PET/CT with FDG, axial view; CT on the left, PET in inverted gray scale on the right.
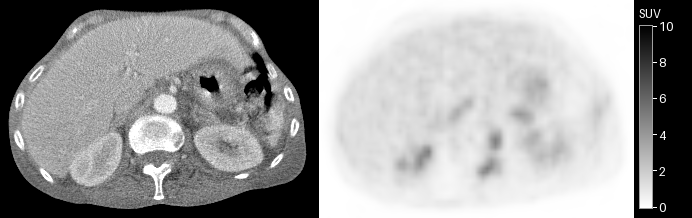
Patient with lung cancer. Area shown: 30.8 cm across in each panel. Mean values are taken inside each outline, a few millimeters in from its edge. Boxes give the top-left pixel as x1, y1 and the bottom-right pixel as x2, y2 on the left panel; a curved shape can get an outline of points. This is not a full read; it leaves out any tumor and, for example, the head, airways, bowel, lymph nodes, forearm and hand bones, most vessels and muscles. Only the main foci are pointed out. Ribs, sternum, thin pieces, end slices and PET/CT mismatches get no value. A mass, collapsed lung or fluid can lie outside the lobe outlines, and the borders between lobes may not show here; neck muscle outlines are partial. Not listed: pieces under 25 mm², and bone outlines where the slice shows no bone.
Abdominal level.
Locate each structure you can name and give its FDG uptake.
Left adrenal: x1=191 y1=108 x2=206 y2=120. Right adrenal: x1=111 y1=117 x2=124 y2=130. Left kidney, x1=194 y1=125 x2=263 y2=171, mean SUV 2.0. Right kidney x1=70 y1=131 x2=121 y2=185: mean SUV 2.5. The liver is at x1=22 y1=17 x2=243 y2=176, mean SUV 1.4. Spleen: x1=262 y1=114 x2=275 y2=130. The stomach with its contents is at x1=193 y1=63 x2=233 y2=110, mean SUV 2.4. The aorta is at x1=154 y1=94 x2=176 y2=113, mean SUV 1.5. IVC, x1=114 y1=92 x2=139 y2=116, mean SUV 1.3. The portal or splenic vein is at x1=125 y1=51 x2=136 y2=74. The left paraspinal muscles are at x1=166 y1=171 x2=229 y2=204, mean SUV 0.7. Right paraspinal muscles, x1=103 y1=176 x2=153 y2=204, mean SUV 0.5. Left psoas muscle: x1=185 y1=137 x2=190 y2=151. Right psoas muscle at x1=125 y1=146 x2=130 y2=159. The vertebra is at x1=130 y1=115 x2=184 y2=153 and x1=143 y1=163 x2=170 y2=199, mean SUV 1.3 outside the foci. Right ribs at x1=30 y1=66 x2=42 y2=80 and x1=16 y1=94 x2=22 y2=107 and x1=14 y1=131 x2=22 y2=148 and x1=40 y1=169 x2=52 y2=182. Left ribs at x1=251 y1=34 x2=262 y2=49 and x1=268 y1=65 x2=276 y2=77 and x1=285 y1=88 x2=293 y2=100 and x1=291 y1=120 x2=298 y2=136 and x1=271 y1=154 x2=281 y2=167 and x1=234 y1=174 x2=246 y2=177.
On PET there is increased uptake at x1=99 y1=148 x2=110 y2=165, in or next to the right kidney (SUV up to 4.9 here).
There is a focus of increased uptake in the spine (SUV up to 4.9 here), at x1=173 y1=136 x2=180 y2=147. Focal uptake at the edge of the spine, at x1=163 y1=162 x2=173 y2=173: SUV up to 4.9 here. Uptake next to a vertebra can come from degenerative change or muscle, though infection, inflammation or a tumor can look alike.